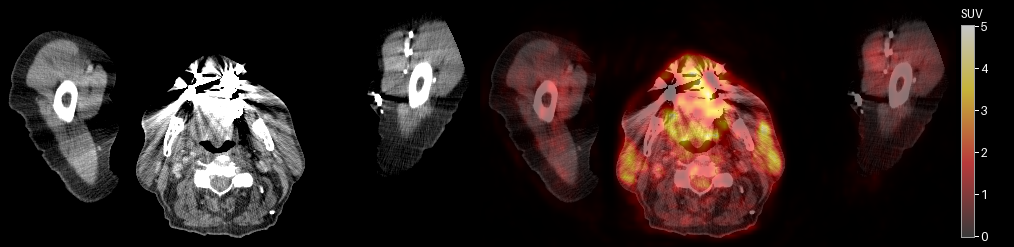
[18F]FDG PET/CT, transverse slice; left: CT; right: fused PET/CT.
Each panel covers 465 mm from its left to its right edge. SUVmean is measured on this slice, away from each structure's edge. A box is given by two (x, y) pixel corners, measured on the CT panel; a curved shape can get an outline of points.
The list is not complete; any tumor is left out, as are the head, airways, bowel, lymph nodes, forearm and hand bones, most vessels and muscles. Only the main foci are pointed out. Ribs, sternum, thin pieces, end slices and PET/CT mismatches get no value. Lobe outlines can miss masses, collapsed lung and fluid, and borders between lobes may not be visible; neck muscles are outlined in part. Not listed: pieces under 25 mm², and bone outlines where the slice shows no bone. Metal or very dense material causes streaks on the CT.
Level of the upper cervical spine.
Anatomy and uptake:
- Left humerus: (409, 61)-(431, 107); mean SUV 0.6
- Right humerus: (54, 79)-(76, 121); mean SUV 0.9
- Cervical vertebrae (parts of two levels): (218, 156)-(227, 161) and (195, 162)-(235, 187) and (233, 173)-(252, 185) and (235, 182)-(247, 185) and (212, 188)-(229, 195)
An area of increased uptake lies at the level of the upper neck, over 4 cm in front of the spine, near the midline, covering (201, 60)-(247, 117); SUV up to 4.7 here. A focus of increased uptake lies at the level of the upper neck, right of the midline, in front of the spine, at (184, 110)-(239, 146); SUV up to 4.5 here. A focus of increased uptake lies at the level of the upper neck, far left of the midline, at (278, 121)-(299, 169); SUV up to 4.4 here. Focal uptake at the level of the upper neck, far right of the midline, at (142, 172)-(153, 181): SUV up to 3.6 here. There is a focus of increased uptake at the level of the upper neck, left of the midline, in front of the spine (SUV up to 3.5 here), at (239, 120)-(247, 128). A focus of increased uptake lies at the level of the upper neck, far right of the midline, at (145, 153)-(154, 169); SUV up to 3.5 here.